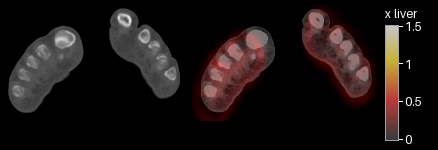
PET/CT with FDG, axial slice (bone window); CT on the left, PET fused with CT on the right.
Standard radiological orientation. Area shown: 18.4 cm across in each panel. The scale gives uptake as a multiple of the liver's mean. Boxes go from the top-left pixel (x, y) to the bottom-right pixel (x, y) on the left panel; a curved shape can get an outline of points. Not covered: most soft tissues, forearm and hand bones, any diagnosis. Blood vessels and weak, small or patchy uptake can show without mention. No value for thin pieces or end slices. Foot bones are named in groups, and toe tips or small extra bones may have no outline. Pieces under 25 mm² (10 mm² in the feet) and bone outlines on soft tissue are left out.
Ankle or foot level.
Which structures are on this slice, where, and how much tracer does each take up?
The left metatarsal and toe bones are at outline (145, 28) (148, 30) (150, 39) (158, 42) (159, 51) (166, 58) (163, 68) (158, 67) (156, 58) (139, 39) (139, 33) and (117, 12) to (131, 31) and (165, 67) to (174, 80). Right metatarsal and toe bones, (54, 30) to (74, 58) and (26, 44) to (49, 68) and (19, 68) to (29, 80) and (13, 83) to (22, 96), about 0.2 x liver.